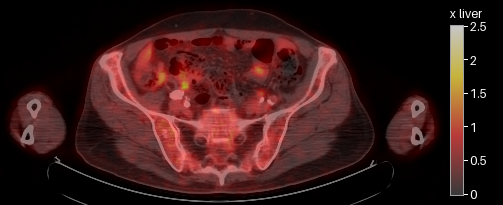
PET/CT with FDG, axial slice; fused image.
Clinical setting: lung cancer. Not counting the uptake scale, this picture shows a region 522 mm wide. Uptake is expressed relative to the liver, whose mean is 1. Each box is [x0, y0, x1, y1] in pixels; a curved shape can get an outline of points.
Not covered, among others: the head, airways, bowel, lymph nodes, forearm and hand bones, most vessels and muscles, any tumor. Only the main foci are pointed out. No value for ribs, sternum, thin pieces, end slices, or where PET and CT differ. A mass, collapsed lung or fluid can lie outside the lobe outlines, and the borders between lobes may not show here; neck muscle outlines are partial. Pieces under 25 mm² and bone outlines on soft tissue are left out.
Pelvic level.
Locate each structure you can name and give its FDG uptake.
| Structure | Location | Uptake |
|---|---|---|
| left iliac artery | [267, 95, 276, 104] | - |
| right iliac artery | [171, 90, 182, 98] | - |
| left iliac vein | [251, 103, 268, 113] | - |
| right iliac vein | [169, 100, 182, 111] | - |
| left deep back muscles | [230, 174, 245, 181] | - |
| right deep back muscles | [193, 173, 216, 182] | - |
| left gluteus maximus | outline 322,134 332,136 330,145 322,153 279,175 262,178 288,151 | mean uptake 0.2 times the liver's |
| right gluteus maximus | outline 115,138 125,139 147,151 179,176 181,181 164,178 130,161 116,149 113,142 | mean uptake 0.3 times the liver's |
| left gluteus medius | outline 340,74 345,78 347,86 347,106 342,116 334,123 284,147 283,142 291,125 331,96 335,78 | mean uptake 0.3 times the liver's |
| right gluteus medius | [93, 90, 154, 146] | mean uptake 0.4 times the liver's |
| left gluteus minimus | outline 331,71 333,75 327,97 314,107 298,113 301,108 320,94 | - |
| right gluteus minimus | outline 103,78 112,91 134,108 136,112 120,106 108,98 104,90 | - |
| left iliopsoas | outline 314,57 316,63 307,91 296,102 284,105 278,93 286,95 292,92 305,78 | - |
| right iliopsoas | [127, 80, 165, 110] | mean uptake 0.5 times the liver's |
| left ilium | outline 319,48 332,50 336,60 325,73 322,90 316,98 290,116 275,156 264,169 260,169 256,163 256,152 263,139 266,117 292,106 306,94 318,65 | mean uptake 0.7 times the liver's |
| right ilium | outline 113,52 121,53 119,65 131,95 148,109 172,118 171,123 183,155 180,171 175,170 165,158 150,119 114,92 110,79 99,62 104,55 | mean uptake 0.8 times the liver's |
| sacrum | [172, 109, 266, 184] | mean uptake 0.6 times the liver's |